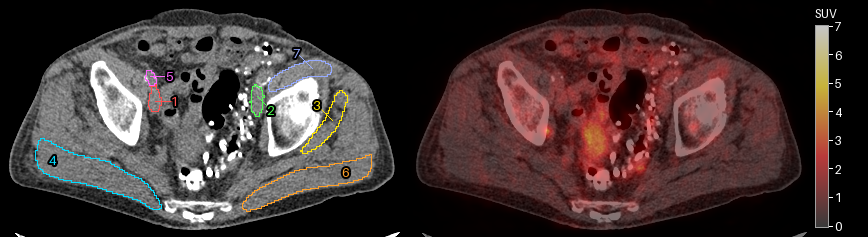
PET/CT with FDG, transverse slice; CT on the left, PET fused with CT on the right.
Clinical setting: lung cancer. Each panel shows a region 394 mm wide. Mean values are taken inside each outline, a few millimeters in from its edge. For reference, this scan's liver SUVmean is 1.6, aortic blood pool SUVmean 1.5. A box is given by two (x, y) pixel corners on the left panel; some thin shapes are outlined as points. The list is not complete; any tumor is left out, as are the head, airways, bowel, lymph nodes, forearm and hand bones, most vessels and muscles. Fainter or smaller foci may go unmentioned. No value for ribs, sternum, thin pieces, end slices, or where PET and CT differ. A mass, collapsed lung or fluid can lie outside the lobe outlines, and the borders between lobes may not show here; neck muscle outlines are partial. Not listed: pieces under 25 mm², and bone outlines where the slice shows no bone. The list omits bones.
Pelvic level.
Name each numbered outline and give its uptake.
1: right iliac vein
2: left iliac vein, SUVmean 1.4, similar to the liver
3: left gluteus minimus, SUVmean 0.7
4: right gluteus maximus, SUVmean 0.6
5: right iliac artery
6: left gluteus maximus, SUVmean 0.6
7: left iliopsoas, SUVmean 1.2
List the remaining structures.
Left iliac artery: (255, 69)-(273, 86)
Left gluteus medius: (311, 98)-(371, 163); SUVmean 0.7
Right gluteus medius: (38, 83)-(88, 151); SUVmean 0.8
Right gluteus minimus: outline (71, 73) (77, 73) (84, 81) (91, 106) (111, 136) (95, 131) (83, 119) (69, 85); SUVmean 0.7
Right iliopsoas: outline (89, 50) (104, 50) (138, 69) (147, 86) (145, 96) (135, 96) (101, 60) (83, 62) (82, 57); SUVmean 0.9